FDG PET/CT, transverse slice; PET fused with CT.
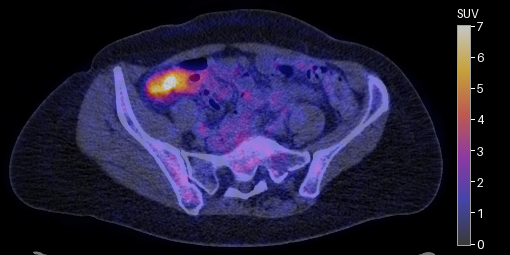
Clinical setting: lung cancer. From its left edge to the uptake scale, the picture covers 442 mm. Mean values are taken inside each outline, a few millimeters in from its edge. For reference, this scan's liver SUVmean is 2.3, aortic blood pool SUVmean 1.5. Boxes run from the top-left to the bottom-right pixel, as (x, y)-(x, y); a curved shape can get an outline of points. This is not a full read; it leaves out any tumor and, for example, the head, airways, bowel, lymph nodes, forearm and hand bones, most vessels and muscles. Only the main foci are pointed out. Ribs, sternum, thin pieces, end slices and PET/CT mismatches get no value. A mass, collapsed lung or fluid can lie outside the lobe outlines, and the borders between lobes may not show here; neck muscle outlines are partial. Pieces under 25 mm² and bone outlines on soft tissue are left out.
The slice passes through the pelvis.
On this slice:
Right iliac artery: (200, 112)-(206, 120)
Left iliac vein: (268, 120)-(286, 134)
Right iliac vein: (193, 126)-(204, 136)
Left deep back muscles: (253, 192)-(302, 216); SUVmean 0.7
Right deep back muscles: (207, 197)-(241, 214); SUVmean 0.8
Right gluteus maximus: outline (100, 163) (112, 164) (133, 175) (169, 197) (172, 204) (163, 204) (120, 184) (100, 168); SUVmean 0.5
Left gluteus medius: outline (382, 115) (384, 131) (373, 150) (343, 173) (324, 182) (325, 172) (334, 158); SUVmean 0.5
Right gluteus medius: outline (93, 86) (99, 89) (99, 110) (105, 127) (155, 163) (169, 181) (169, 193) (157, 190) (129, 168) (112, 160) (97, 159) (83, 150) (77, 137) (77, 124) (85, 95); SUVmean 0.6
Right gluteus minimus: outline (108, 77) (112, 81) (116, 116) (135, 142) (114, 133) (103, 116) (100, 89); SUVmean 0.8
Left psoas: (288, 104)-(323, 139); SUVmean 0.9
Left iliacus: outline (364, 106) (352, 130) (324, 147) (314, 145) (317, 138) (326, 135) (340, 121) (356, 117); SUVmean 0.8
Right iliopsoas: (128, 88)-(201, 142); SUVmean 0.9
Left ilium: outline (368, 74) (375, 75) (384, 84) (386, 110) (330, 158) (319, 180) (318, 194) (302, 196) (299, 194) (300, 185) (310, 170) (314, 152) (329, 148) (346, 137) (367, 111) (370, 100); SUVmean 1.5
Right ilium: outline (116, 66) (121, 69) (130, 108) (144, 130) (182, 151) (187, 180) (201, 194) (202, 205) (198, 213) (190, 214) (180, 207) (167, 175) (120, 120) (114, 82); SUVmean 1.8
Sacrum: (183, 135)-(309, 194) and (225, 181)-(266, 199); SUVmean 1.6
There is increased uptake outside the named organs at (148, 72)-(187, 96) (peak above SUV 7, the top of the scale).